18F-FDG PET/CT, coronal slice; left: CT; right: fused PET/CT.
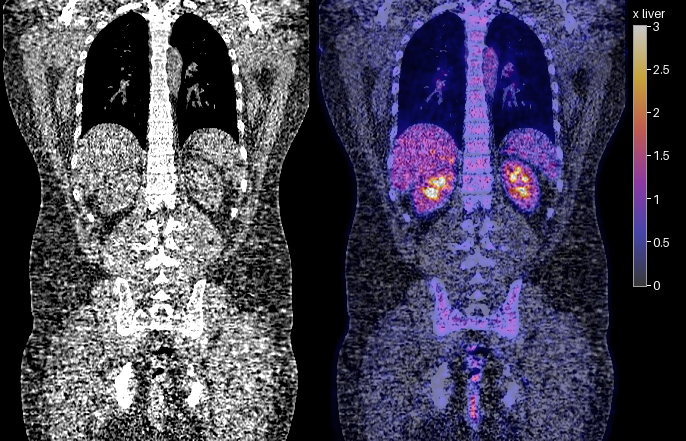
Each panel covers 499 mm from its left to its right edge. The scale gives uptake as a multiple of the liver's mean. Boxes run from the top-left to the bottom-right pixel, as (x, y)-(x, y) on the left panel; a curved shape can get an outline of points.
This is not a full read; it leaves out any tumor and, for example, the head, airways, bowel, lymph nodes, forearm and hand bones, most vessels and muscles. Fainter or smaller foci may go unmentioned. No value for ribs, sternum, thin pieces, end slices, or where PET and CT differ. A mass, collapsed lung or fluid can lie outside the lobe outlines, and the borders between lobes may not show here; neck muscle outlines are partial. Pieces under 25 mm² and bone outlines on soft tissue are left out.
The plane lies in the back part of the trunk.
[{"structure": "right adrenal", "location": "(131, 161)-(139, 169)"}, {"structure": "left kidney", "location": "(184, 161)-(223, 209)", "uptake": "about 1.6 x liver"}, {"structure": "right kidney", "location": "(97, 171)-(139, 214)", "uptake": "about 2.3 x liver"}, {"structure": "liver", "location": "(75, 125)-(139, 197)", "uptake": "mean uptake on this slice 1.1 times the whole liver's mean"}, {"structure": "lower lobe of the left lung", "location": "(177, 59)-(237, 147)", "uptake": "about 0.4 x liver"}, {"structure": "lower lobe of the right lung", "location": "(81, 57)-(148, 148)", "uptake": "about 0.4 x liver"}, {"structure": "upper lobe of the left lung", "location": "(170, 15)-(230, 72)", "uptake": "about 0.3 x liver"}, {"structure": "upper lobe of the right lung", "location": "(85, 15)-(146, 74)", "uptake": "about 0.3 x liver"}, {"structure": "spleen", "location": "(189, 130)-(243, 182)", "uptake": "about 0.8 x liver"}, {"structure": "aorta", "location": "(168, 50)-(182, 99)", "uptake": "about 0.9 x liver"}, {"structure": "left paraspinal muscles", "location": "(169, 245)-(204, 299)", "uptake": "about 0.3 x liver"}, {"structure": "right paraspinal muscles", "location": "(129, 261)-(154, 296)", "uptake": "about 0.3 x liver"}, {"structure": "left gluteus maximus", "location": "(204, 311)-(276, 440)", "uptake": "about 0.2 x liver"}, {"structure": "right gluteus maximus", "location": "(49, 308)-(104, 440)", "uptake": "about 0.2 x liver"}, {"structure": "left gluteus medius", "location": "(204, 283)-(231, 324)", "uptake": "about 0.2 x liver"}, {"structure": "right gluteus medius", "location": "(92, 278)-(118, 333)", "uptake": "about 0.2 x liver"}, {"structure": "left psoas muscle", "location": "(180, 204)-(185, 207) and (180, 193)-(182, 197)"}, {"structure": "right psoas muscle", "location": "(130, 196)-(144, 233)", "uptake": "about 0.3 x liver"}, {"structure": "left iliac bone", "location": "(186, 280)-(204, 337)", "uptake": "about 0.9 x liver"}, {"structure": "left pelvic bone", "location": "(185, 365)-(203, 406)", "uptake": "about 0.5 x liver"}, {"structure": "right iliac bone", "location": "(115, 277)-(133, 335)", "uptake": "about 0.8 x liver"}, {"structure": "right pelvic bone", "location": "(115, 362)-(130, 409)", "uptake": "about 0.4 x liver"}, {"structure": "sacrum", "location": "(131, 303)-(187, 335)", "uptake": "about 0.8 x liver"}, {"structure": "left scapula", "location": "outline (236, 0) (249, 0) (249, 9) (256, 16) (258, 22) (258, 27) (254, 33) (250, 30) (246, 9)", "uptake": "about 0.5 x liver"}, {"structure": "right scapula", "location": "(61, 0)-(77, 25)", "uptake": "about 0.4 x liver"}, {"structure": "vertebrae (parts of 17 levels)", "location": "(143, 0)-(178, 15) and (149, 16)-(170, 30) and (151, 32)-(167, 44) and (152, 45)-(166, 59) and (151, 62)-(165, 74) and (151, 76)-(167, 90) and (150, 91)-(168, 104) and (149, 107)-(170, 121) and (148, 123)-(171, 137) and (148, 139)-(172, 153) and (147, 157)-(174, 172) and (145, 174)-(175, 192) and (146, 196)-(174, 213) and (165, 218)-(182, 233) and (146, 220)-(156, 232) and (136, 237)-(154, 250) and (167, 239)-(168, 245) and (169, 239)-(177, 250) and (155, 240)-(156, 244) and (185, 246)-(189, 250) and (149, 248)-(172, 267) and (145, 261)-(149, 269) and (173, 261)-(177, 266) and (153, 270)-(168, 283) and (153, 289)-(168, 299)", "uptake": "about 0.9 x liver"}, {"structure": "right ribs", "location": "(116, 3)-(140, 12) and (143, 13)-(146, 17) and (97, 22)-(106, 27) and (85, 35)-(92, 43) and (80, 51)-(85, 59) and (77, 67)-(82, 75) and (76, 84)-(81, 93) and (76, 103)-(81, 115) and (74, 126)-(79, 138) and (71, 155)-(76, 167) and (73, 190)-(78, 200) and (87, 214)-(93, 220)"}, {"structure": "left ribs", "location": "(183, 0)-(196, 8) and (172, 13)-(178, 18) and (208, 18)-(217, 24) and (222, 35)-(229, 41) and (229, 50)-(235, 58) and (232, 66)-(237, 74) and (235, 82)-(241, 93) and (236, 100)-(241, 112) and (238, 120)-(243, 132) and (241, 147)-(246, 159) and (242, 180)-(246, 191) and (232, 208)-(236, 216)"}]
Increased uptake in or close to the left kidney lies at (194, 167)-(204, 181), (198, 188)-(211, 197) and (205, 174)-(212, 181); brightest of these: peak above the display maximum of 3 x liver. On PET there is increased uptake at (107, 177)-(128, 198), in or next to the right kidney (peak above the display maximum of 3 x liver).